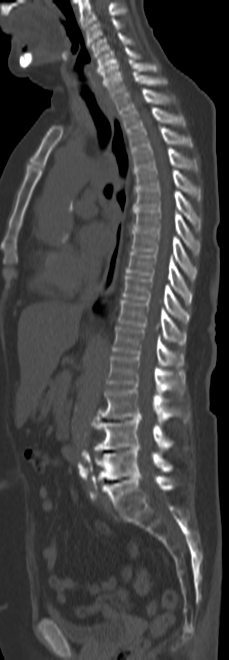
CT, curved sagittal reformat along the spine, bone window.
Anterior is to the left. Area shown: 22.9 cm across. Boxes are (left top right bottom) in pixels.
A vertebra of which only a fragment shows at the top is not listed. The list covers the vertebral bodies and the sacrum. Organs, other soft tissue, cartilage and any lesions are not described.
Vertebral levels from the top down:
C2: (78 0 95 29) (cut by the top edge)
C3: (87 27 100 39)
C4: (93 41 105 52)
C5: (97 54 114 67)
C6: (102 66 118 80)
C7: (107 78 124 94)
T1: (115 95 133 110)
T2: (122 112 140 128)
T3: (128 131 147 148)
T4: (133 150 154 167)
T5: (136 169 157 188)
T6: (136 189 160 206)
T7: (135 210 160 230)
T8: (133 231 158 251)
T9: (129 255 155 275)
T10: (125 276 151 299)
T11: (120 303 147 324)
T12: (114 327 143 351)
L1: (108 357 138 383)
L2: (106 390 138 416)
L3: (102 420 137 449)
L4: (101 450 137 479)
L5: (108 477 140 506)
Sacrum and coccyx: (120 498 202 650)